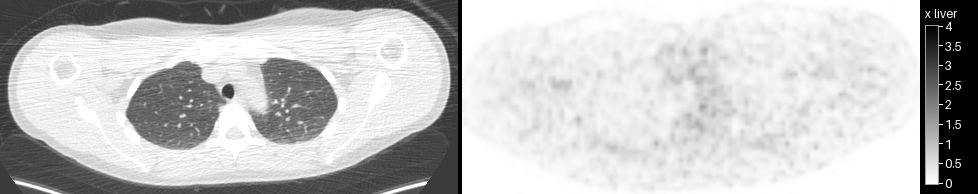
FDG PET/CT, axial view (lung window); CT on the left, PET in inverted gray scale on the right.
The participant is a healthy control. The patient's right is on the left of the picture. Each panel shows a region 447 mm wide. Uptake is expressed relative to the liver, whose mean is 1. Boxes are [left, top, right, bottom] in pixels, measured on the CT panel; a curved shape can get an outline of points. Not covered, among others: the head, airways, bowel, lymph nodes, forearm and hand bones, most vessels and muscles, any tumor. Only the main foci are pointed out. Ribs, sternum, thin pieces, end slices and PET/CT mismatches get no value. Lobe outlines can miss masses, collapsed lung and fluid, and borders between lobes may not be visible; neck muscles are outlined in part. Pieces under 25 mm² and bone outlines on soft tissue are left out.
Thoracic level.
Upper lobe of the left lung [249, 60, 337, 143]: about 0.3 x liver. Upper lobe of the right lung [126, 63, 225, 148]: about 0.3 x liver. The left paraspinal muscles are at [239, 147, 270, 168], about 0.4 x liver. The right paraspinal muscles are at [199, 147, 230, 168], about 0.4 x liver. Left humerus [376, 33, 407, 70]: about 0.3 x liver. Right humerus, [49, 51, 81, 85], about 0.3 x liver. Left scapula, outline 377,73 389,78 387,93 371,109 357,134 338,149 328,162 328,156 344,144 363,122, about 0.4 x liver. Right scapula at outline 77,98 81,99 95,113 109,141 123,154 139,161 146,170 120,154 106,140 98,127 83,118 77,109. The sternum is at [198, 38, 256, 57]. The vertebra is at outline 233,104 241,107 247,115 248,135 264,141 261,145 249,143 243,146 235,159 225,146 206,145 219,135 220,115, about 0.8 x liver. Right ribs at [166, 59, 176, 66] and [128, 78, 139, 97] and [117, 112, 124, 125] and [125, 129, 138, 143]. Left ribs at [280, 50, 292, 58] and [320, 67, 335, 82] and [339, 98, 344, 112] and [322, 123, 336, 140].